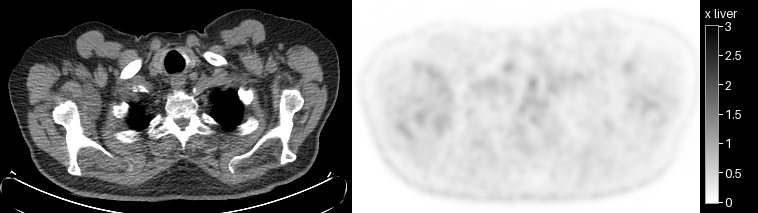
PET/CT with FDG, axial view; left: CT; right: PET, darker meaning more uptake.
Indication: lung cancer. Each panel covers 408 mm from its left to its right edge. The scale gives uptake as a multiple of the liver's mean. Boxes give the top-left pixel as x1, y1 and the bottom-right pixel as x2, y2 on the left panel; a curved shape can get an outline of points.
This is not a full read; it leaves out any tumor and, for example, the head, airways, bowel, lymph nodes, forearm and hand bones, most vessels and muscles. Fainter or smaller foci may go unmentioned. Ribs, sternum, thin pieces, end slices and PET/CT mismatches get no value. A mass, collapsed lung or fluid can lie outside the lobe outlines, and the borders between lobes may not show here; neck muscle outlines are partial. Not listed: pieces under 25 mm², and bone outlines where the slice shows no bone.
The slice passes through the thoracic inlet.
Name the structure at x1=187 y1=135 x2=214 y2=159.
Left paraspinal muscles, about 0.4 x liver.
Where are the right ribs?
At x1=113 y1=102 x2=128 y2=117 and x1=151 y1=114 x2=162 y2=126 and x1=115 y1=131 x2=137 y2=142.
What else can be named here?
Vertebrae (parts of two levels): x1=166 y1=93 x2=197 y2=115 and x1=152 y1=116 x2=212 y2=145; about 0.7 x liver
Upper lobe of the right lung: x1=130 y1=106 x2=148 y2=128
Right lobe of the thyroid: x1=152 y1=50 x2=166 y2=72
Right scapula: outline 67,101 76,105 84,135 104,151 93,146 81,147 76,154 78,174 68,170 70,158 66,129 52,115 57,106; about 0.6 x liver
Left ribs: x1=238 y1=88 x2=251 y2=104 and x1=200 y1=113 x2=212 y2=122 and x1=239 y1=121 x2=256 y2=134
Upper lobe of the left lung: x1=213 y1=91 x2=241 y2=127
Left scapula: outline 285,90 299,92 303,103 292,116 288,140 288,147 295,157 282,163 283,144 278,137 267,138 254,148 266,134 279,125 279,100; about 0.5 x liver
Right clavicle: x1=121 y1=60 x2=139 y2=78
Left clavicle: x1=205 y1=53 x2=225 y2=65
Left lobe of the thyroid: x1=177 y1=47 x2=186 y2=54 and x1=190 y1=58 x2=195 y2=67
Right paraspinal muscles: x1=150 y1=135 x2=179 y2=160; about 0.5 x liver